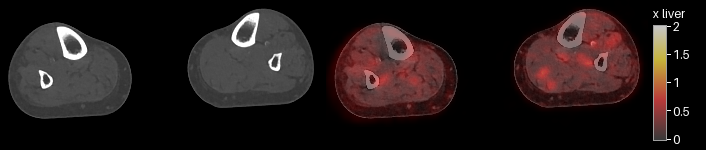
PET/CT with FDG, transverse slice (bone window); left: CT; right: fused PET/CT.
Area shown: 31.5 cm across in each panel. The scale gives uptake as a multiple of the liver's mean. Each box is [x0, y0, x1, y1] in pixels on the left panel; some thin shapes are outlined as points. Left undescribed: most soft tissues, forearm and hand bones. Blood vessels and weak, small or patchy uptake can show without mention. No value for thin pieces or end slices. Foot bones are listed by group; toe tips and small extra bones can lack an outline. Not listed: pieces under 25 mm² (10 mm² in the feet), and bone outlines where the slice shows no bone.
Lower legs.
Left fibula at [268, 52, 281, 71]. Right fibula: [38, 69, 52, 88]. The left tibia is at [231, 11, 259, 47], mean uptake 0.1 times the liver's. Right tibia, [56, 25, 87, 61], mean uptake 0.2 times the liver's.